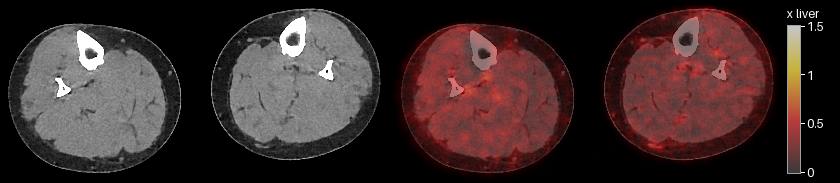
[18F]FDG PET/CT, axial slice; left: CT; right: fused PET/CT.
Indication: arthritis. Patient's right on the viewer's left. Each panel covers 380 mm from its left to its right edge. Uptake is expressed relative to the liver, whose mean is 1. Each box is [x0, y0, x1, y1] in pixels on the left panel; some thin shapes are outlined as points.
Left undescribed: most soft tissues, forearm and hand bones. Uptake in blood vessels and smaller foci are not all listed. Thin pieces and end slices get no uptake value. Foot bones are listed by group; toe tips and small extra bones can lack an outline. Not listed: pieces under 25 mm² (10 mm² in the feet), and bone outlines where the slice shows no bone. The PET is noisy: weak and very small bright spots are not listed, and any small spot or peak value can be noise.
The slice passes through the lower legs.
| Structure | Location | Uptake |
|---|---|---|
| left fibula | [319, 60, 333, 80] | - |
| right fibula | [56, 78, 69, 97] | - |
| left tibia | [279, 17, 306, 57] | mean uptake 0.1 times the liver's |
| right tibia | [76, 31, 103, 70] | mean uptake 0.1 times the liver's |